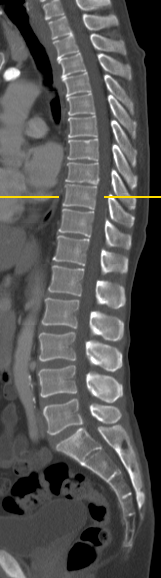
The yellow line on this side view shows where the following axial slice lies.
Level: T10.
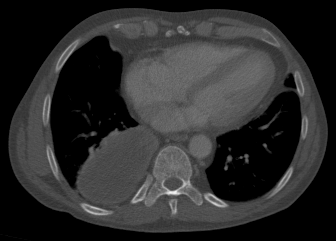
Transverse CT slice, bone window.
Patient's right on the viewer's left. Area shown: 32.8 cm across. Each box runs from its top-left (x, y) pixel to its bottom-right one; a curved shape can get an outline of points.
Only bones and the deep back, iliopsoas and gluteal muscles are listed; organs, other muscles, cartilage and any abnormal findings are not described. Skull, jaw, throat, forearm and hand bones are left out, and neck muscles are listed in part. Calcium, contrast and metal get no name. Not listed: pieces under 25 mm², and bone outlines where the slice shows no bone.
The part of T9 is at (169, 199) to (177, 213). T10 vertebra at (144, 146) to (201, 205). Left 6th rib: (265, 31) to (278, 45). Left 7th rib at (295, 71) to (303, 96). The left 8th rib is at (301, 115) to (306, 139). Left 9th rib at (267, 168) to (292, 198). Left 10th rib at (201, 192) to (226, 207). The right 6th rib is at (56, 40) to (78, 70). The right 7th rib is at (42, 95) to (49, 125). Right 8th rib: (47, 146) to (58, 179). Right 9th rib: (81, 203) to (112, 215). Right 10th rib at (131, 176) to (152, 203). The left deep back muscles are at (178, 199) to (225, 219). Right deep back muscles: (124, 200) to (169, 219).